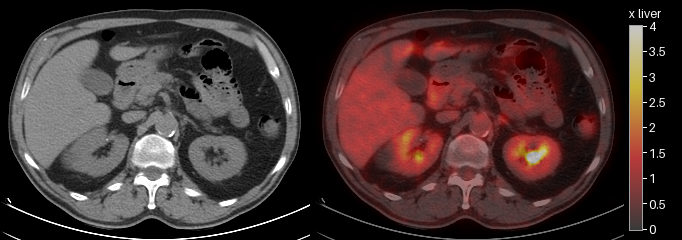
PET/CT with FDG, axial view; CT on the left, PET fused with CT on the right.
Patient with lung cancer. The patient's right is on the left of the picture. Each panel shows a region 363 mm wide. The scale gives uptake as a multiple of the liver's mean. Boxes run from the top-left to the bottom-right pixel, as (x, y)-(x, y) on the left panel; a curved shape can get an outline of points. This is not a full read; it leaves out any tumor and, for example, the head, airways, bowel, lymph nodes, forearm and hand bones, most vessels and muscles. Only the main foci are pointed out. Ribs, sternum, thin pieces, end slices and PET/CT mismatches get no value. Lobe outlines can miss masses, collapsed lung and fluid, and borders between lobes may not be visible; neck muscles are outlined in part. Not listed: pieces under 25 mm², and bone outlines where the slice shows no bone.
Abdominal level.
Outlined structures:
- Left adrenal gland: (182, 116)-(196, 126)
- Gallbladder: (81, 68)-(113, 93); mean uptake 0.5 times the liver's
- Left kidney: (188, 135)-(245, 180); mean uptake 1.4 times the liver's
- Right kidney: (64, 127)-(128, 176); mean uptake 1.3 times the liver's
- Liver: (24, 39)-(110, 167) and (110, 45)-(145, 60); here 1.1 times the whole liver's mean
- Pancreas: (136, 72)-(176, 103) and (204, 122)-(217, 131); mean uptake 0.7 times the liver's
- Stomach: (119, 44)-(172, 79); mean uptake 0.4 times the liver's
- Aorta: (155, 113)-(177, 134); mean uptake 0.9 times the liver's
- Inferior vena cava: (122, 111)-(145, 122)
- Portal and splenic vein: (150, 85)-(160, 93)
- Left deep back muscles: (157, 187)-(217, 220); mean uptake 0.3 times the liver's
- Right deep back muscles: (85, 187)-(145, 217); mean uptake 0.3 times the liver's
- Vertebrae (parts of two levels): (135, 135)-(173, 152) and (134, 174)-(140, 184) and (162, 174)-(168, 184) and outline (141, 177) (151, 182) (161, 178) (165, 180) (165, 183) (159, 185) (154, 192) (153, 208) (148, 206) (149, 190) (145, 185) (139, 183)
- Right ribs: (22, 79)-(28, 97) and (25, 153)-(37, 168) and (108, 183)-(121, 189) and (70, 192)-(86, 199)
- Left ribs: (272, 72)-(278, 76) and (286, 99)-(290, 112) and (273, 157)-(285, 172) and (184, 188)-(200, 195) and (220, 199)-(236, 206)
On PET there is increased uptake at (201, 144)-(234, 165), in or next to the left kidney (peak over 4 x liver, where the scale ends). On PET there is increased uptake at (88, 133)-(95, 146) and (100, 152)-(108, 161), in or next to the right kidney (highest among them: peak uptake 2.8 times the liver's mean).